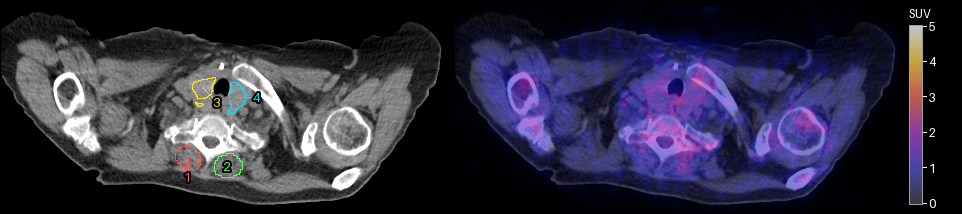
[18F]FDG PET/CT, transverse slice; left: CT; right: fused PET/CT.
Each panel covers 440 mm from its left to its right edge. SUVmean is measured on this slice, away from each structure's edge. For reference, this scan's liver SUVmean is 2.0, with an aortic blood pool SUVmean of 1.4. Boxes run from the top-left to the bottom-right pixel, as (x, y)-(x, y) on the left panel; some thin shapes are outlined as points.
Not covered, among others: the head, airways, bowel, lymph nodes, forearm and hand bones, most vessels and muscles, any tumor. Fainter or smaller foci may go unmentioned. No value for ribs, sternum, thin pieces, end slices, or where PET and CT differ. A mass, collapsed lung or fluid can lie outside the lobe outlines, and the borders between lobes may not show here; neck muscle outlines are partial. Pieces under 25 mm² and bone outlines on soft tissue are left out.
Lower neck and top of the chest.
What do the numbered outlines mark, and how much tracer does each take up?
1: right deep back muscles, SUVmean 1.1
2: left deep back muscles, SUVmean 1.5
3: right thyroid lobe, SUVmean 1.6, below the liver
4: left thyroid lobe, SUVmean 1.4, below the liver
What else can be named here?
Left clavicle: outline (242, 64) (254, 68) (269, 83) (282, 107) (280, 117) (254, 89) (234, 75) (234, 69); SUVmean 1.4
Right clavicle: (84, 131)-(99, 150)
Left humerus: (323, 107)-(370, 155); SUVmean 1.2
Right humerus: (54, 72)-(85, 120); SUVmean 1.5
Left scapula: (300, 124)-(331, 157) and (333, 167)-(360, 189); SUVmean 1.2
Right scapula: (63, 114)-(89, 142); SUVmean 1.5
Vertebra: (172, 118)-(245, 160); SUVmean 1.7
Right rib: (164, 125)-(179, 137)
Left rib: (238, 133)-(263, 149)